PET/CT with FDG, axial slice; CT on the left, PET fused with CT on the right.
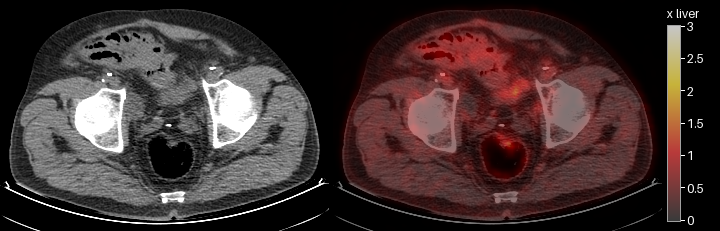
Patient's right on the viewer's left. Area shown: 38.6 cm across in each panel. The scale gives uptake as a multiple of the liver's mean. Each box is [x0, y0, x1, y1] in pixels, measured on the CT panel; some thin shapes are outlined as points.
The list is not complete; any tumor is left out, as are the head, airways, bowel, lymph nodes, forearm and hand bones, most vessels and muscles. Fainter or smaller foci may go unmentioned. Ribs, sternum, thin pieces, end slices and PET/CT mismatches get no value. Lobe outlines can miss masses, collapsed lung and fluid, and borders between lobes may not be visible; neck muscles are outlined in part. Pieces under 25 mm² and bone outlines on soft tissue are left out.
Pelvic level.
[{"structure": "bladder", "location": "[160, 79, 195, 103]", "uptake": "up to 1.4 x liver"}, {"structure": "left external iliac or femoral artery", "location": "[215, 67, 223, 74]"}, {"structure": "right external iliac or femoral artery", "location": "[101, 75, 108, 82]"}, {"structure": "left external iliac or femoral vein", "location": "[206, 71, 218, 82]"}, {"structure": "right external iliac or femoral vein", "location": "[109, 77, 118, 86]"}, {"structure": "left gluteus maximus", "location": "[194, 150, 299, 200]", "uptake": "about 0.3 x liver"}, {"structure": "right gluteus maximus", "location": "[37, 163, 149, 204]", "uptake": "about 0.3 x liver"}, {"structure": "left gluteus medius", "location": "[260, 108, 302, 153]", "uptake": "about 0.4 x liver"}, {"structure": "right gluteus medius", "location": "[23, 120, 66, 163]", "uptake": "about 0.4 x liver"}, {"structure": "left gluteus minimus", "location": "outline 273,99 277,99 282,105 279,115 258,142 246,144", "uptake": "about 0.4 x liver"}, {"structure": "right gluteus minimus", "location": "[55, 116, 91, 148]", "uptake": "about 0.4 x liver"}, {"structure": "left iliopsoas muscle", "location": "[228, 67, 272, 86]", "uptake": "about 0.4 x liver"}, {"structure": "right iliopsoas muscle", "location": "[56, 77, 99, 96]", "uptake": "about 0.5 x liver"}, {"structure": "left iliac bone and acetabulum", "location": "[203, 80, 255, 147]", "uptake": "about 0.3 x liver"}, {"structure": "right iliac bone and acetabulum", "location": "[76, 88, 125, 152]", "uptake": "about 0.3 x liver"}, {"structure": "coccyx or lowest sacrum", "location": "[161, 192, 184, 202]"}, {"structure": "left femur", "location": "[219, 92, 253, 124]"}, {"structure": "right femur", "location": "[86, 105, 108, 127]"}]